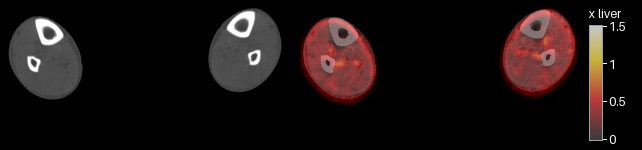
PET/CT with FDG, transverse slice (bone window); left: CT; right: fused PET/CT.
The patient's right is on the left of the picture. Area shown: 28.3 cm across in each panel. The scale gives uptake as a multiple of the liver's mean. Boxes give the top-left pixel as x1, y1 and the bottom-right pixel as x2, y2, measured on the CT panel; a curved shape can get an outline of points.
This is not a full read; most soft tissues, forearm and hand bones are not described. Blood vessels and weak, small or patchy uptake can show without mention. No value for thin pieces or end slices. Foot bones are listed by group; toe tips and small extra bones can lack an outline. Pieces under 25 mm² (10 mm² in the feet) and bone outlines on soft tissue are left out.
The slice passes through the lower legs.
[{"structure": "left fibula", "location": "x1=247 y1=49 x2=261 y2=65"}, {"structure": "right fibula", "location": "x1=26 y1=55 x2=40 y2=72"}, {"structure": "left tibia", "location": "x1=226 y1=10 x2=255 y2=38", "uptake": "about 0.1 x liver"}, {"structure": "right tibia", "location": "x1=34 y1=17 x2=63 y2=46", "uptake": "about 0.1 x liver"}]